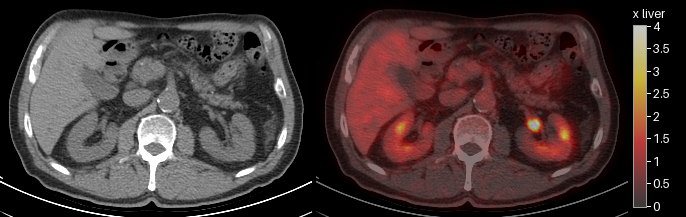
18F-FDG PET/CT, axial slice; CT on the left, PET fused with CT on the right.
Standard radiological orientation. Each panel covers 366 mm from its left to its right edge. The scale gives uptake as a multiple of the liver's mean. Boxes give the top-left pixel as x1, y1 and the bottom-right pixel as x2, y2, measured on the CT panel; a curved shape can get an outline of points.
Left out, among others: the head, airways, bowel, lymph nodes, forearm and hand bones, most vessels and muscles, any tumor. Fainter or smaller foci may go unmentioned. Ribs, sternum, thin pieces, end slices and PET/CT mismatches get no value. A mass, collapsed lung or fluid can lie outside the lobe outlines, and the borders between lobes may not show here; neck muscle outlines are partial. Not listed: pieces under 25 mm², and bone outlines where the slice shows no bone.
Abdomen.
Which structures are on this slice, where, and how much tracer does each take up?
[{"structure": "gallbladder", "location": "x1=82 y1=68 x2=102 y2=91", "uptake": "mean uptake 0.3 times the liver's"}, {"structure": "left kidney", "location": "x1=199 y1=114 x2=255 y2=160", "uptake": "mean uptake 1.2 times the liver's"}, {"structure": "right kidney", "location": "x1=68 y1=111 x2=116 y2=162", "uptake": "mean uptake 1.3 times the liver's"}, {"structure": "liver", "location": "x1=30 y1=20 x2=132 y2=153", "uptake": "here 1.0 times the whole liver's mean"}, {"structure": "pancreas", "location": "outline 188,61 195,65 198,73 214,87 216,93 230,93 234,101 241,102 242,107 222,107 203,99 194,90 183,67 and x1=132 y1=58 x2=159 y2=83", "uptake": "mean uptake 0.7 times the liver's"}, {"structure": "stomach", "location": "x1=111 y1=40 x2=138 y2=62", "uptake": "mean uptake 0.6 times the liver's"}, {"structure": "aorta", "location": "x1=157 y1=90 x2=179 y2=110", "uptake": "mean uptake 0.8 times the liver's"}, {"structure": "inferior vena cava", "location": "x1=123 y1=88 x2=148 y2=105", "uptake": "mean uptake 0.7 times the liver's"}, {"structure": "portal and splenic vein", "location": "x1=156 y1=64 x2=164 y2=73"}, {"structure": "left deep back muscles", "location": "x1=158 y1=163 x2=226 y2=197", "uptake": "mean uptake 0.3 times the liver's"}, {"structure": "right deep back muscles", "location": "x1=79 y1=163 x2=147 y2=195", "uptake": "mean uptake 0.3 times the liver's"}, {"structure": "left psoas", "location": "x1=178 y1=126 x2=192 y2=153", "uptake": "mean uptake 0.3 times the liver's"}, {"structure": "right psoas", "location": "x1=118 y1=120 x2=133 y2=150", "uptake": "mean uptake 0.3 times the liver's"}, {"structure": "vertebra", "location": "x1=137 y1=115 x2=174 y2=189", "uptake": "mean uptake 0.5 times the liver's"}, {"structure": "right ribs", "location": "x1=25 y1=114 x2=31 y2=136 and x1=51 y1=163 x2=68 y2=174"}, {"structure": "left ribs", "location": "x1=276 y1=83 x2=285 y2=95 and x1=278 y1=128 x2=286 y2=147 and x1=236 y1=167 x2=254 y2=176"}]
Increased uptake in or close to the left kidney lies at x1=211 y1=119 x2=223 y2=131 and x1=244 y1=129 x2=252 y2=139; highest among them: peak above 4 times the liver's mean, the top of the scale. Increased uptake in or close to the right kidney lies at x1=80 y1=123 x2=87 y2=132; peak uptake 2.7 times the liver's mean.